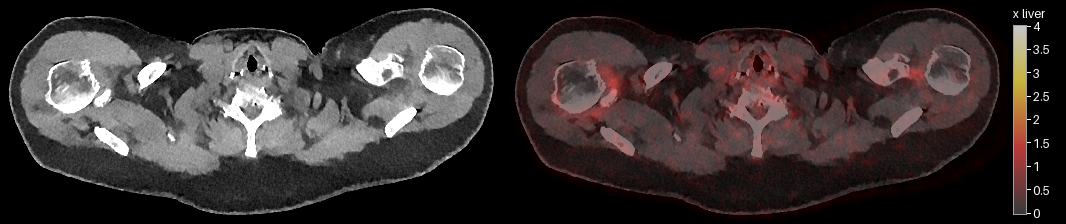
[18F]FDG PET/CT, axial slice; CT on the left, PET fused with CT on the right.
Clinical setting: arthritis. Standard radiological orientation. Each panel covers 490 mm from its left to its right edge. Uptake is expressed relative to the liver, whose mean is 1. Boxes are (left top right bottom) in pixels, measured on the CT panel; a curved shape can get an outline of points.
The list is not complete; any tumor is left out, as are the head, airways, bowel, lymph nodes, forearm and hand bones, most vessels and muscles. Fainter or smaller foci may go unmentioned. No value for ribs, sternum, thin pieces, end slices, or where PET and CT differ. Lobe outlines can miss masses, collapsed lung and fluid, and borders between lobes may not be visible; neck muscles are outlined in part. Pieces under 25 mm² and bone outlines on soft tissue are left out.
Level of the lower cervical spine.
Anatomy and uptake:
Left paraspinal muscles (part): (258 122 294 152); about 0.3 x liver
Right paraspinal muscles (part): (210 121 243 150); about 0.3 x liver
Left clavicle: (351 55 402 85); about 0.4 x liver
Right clavicle: (139 58 169 85); about 0.2 x liver
Left humerus: (417 44 465 95); about 0.2 x liver
Right humerus: (45 60 100 114); about 0.2 x liver
Left scapula: (383 107 415 138); about 0.3 x liver
Right scapula: outline 113,64 134,83 135,94 118,92 106,105 90,111 88,107 102,87 115,79 and (96 127 129 157); about 0.6 x liver
Vertebra: outline 247,84 263,90 269,98 269,102 259,108 239,107 248,123 255,123 270,107 279,107 278,117 262,123 256,130 255,155 245,154 247,129 236,120 230,122 222,115 221,107 213,103 230,103 239,89 244,89; about 0.6 x liver